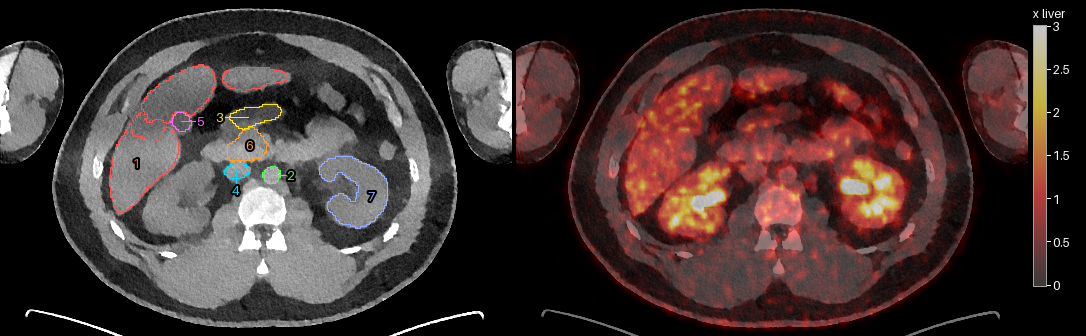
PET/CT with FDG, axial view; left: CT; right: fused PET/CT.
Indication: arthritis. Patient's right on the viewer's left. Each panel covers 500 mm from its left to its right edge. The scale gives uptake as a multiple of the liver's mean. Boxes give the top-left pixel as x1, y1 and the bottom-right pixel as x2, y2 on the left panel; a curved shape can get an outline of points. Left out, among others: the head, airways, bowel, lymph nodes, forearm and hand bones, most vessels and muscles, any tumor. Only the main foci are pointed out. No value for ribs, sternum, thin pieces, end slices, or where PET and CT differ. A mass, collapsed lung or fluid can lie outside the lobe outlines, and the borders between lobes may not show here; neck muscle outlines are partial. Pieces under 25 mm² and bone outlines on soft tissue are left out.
The slice passes through the abdomen.
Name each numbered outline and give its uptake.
1: liver, mean uptake on this slice 1.0 times the whole liver's mean
2: aorta, mean uptake 0.6 times the liver's
3: stomach, mean uptake 0.6 times the liver's
4: inferior vena cava, mean uptake 0.7 times the liver's
5: gallbladder, mean uptake 0.9 times the liver's
6: pancreas, mean uptake 0.8 times the liver's
7: left kidney, mean uptake 1.9 times the liver's
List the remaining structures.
Right kidney: x1=143 y1=161 x2=214 y2=235; mean uptake 1.6 times the liver's
Left deep back muscles: x1=272 y1=242 x2=353 y2=300; mean uptake 0.2 times the liver's
Right deep back muscles: x1=155 y1=244 x2=254 y2=303; mean uptake 0.2 times the liver's
Left psoas: x1=288 y1=199 x2=310 y2=227; mean uptake 0.2 times the liver's
Right psoas: x1=214 y1=199 x2=236 y2=230; mean uptake 0.2 times the liver's
Left humerus: x1=500 y1=113 x2=511 y2=134
Right humerus: x1=0 y1=127 x2=8 y2=131
Vertebrae (parts of two levels): x1=239 y1=189 x2=286 y2=252 and x1=270 y1=238 x2=278 y2=248 and x1=250 y1=241 x2=258 y2=248; mean uptake 0.9 times the liver's
Right ribs: x1=94 y1=157 x2=102 y2=176 and x1=111 y1=220 x2=123 y2=240 and x1=161 y1=251 x2=176 y2=256
Left ribs: x1=409 y1=159 x2=417 y2=179 and x1=385 y1=224 x2=397 y2=241 and x1=341 y1=247 x2=359 y2=252
Increased uptake in or close to the left kidney lies at x1=324 y1=178 x2=352 y2=194, x1=344 y1=192 x2=380 y2=216 and x1=357 y1=174 x2=375 y2=190; highest among them: peak above 3 times the liver's mean, the top of the scale. Increased uptake in or close to the right kidney lies at x1=153 y1=207 x2=172 y2=228, x1=173 y1=189 x2=208 y2=217 and x1=185 y1=170 x2=202 y2=181; brightest of these: peak above 3 times the liver's mean, the top of the scale.